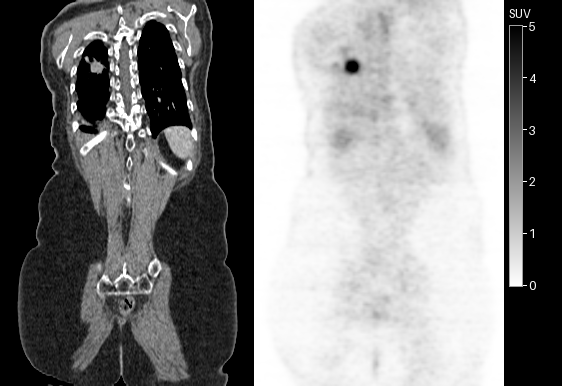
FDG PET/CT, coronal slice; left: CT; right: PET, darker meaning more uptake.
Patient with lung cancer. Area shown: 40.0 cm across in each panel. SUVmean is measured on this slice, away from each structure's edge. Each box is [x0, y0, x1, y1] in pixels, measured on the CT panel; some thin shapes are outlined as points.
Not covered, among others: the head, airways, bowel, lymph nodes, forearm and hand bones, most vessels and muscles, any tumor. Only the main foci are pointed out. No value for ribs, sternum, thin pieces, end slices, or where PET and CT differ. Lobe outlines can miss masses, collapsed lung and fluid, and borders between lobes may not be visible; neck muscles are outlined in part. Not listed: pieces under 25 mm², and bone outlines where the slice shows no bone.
The plane lies in the back part of the trunk.
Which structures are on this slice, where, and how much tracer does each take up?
On this slice:
- Lower lobe of the left lung: [137, 26, 190, 138]; mean SUV 0.8
- Lower lobe of the right lung: [75, 71, 108, 128] and [95, 43, 107, 59] and [78, 51, 86, 63]
- Upper lobe of the left lung: outline 151,19 156,22 160,22 165,26 171,40 169,40 155,25 145,25 146,22 150,21
- Upper lobe of the right lung: [87, 39, 101, 46]
- Spleen: [164, 126, 193, 158]; mean SUV 1.4
- Left paraspinal muscles: [128, 150, 170, 274] and [123, 6, 140, 25]; mean SUV 0.8
- Right paraspinal muscles: [84, 139, 124, 276] and [103, 11, 118, 33]; mean SUV 0.8
- Left gluteus maximus: [133, 266, 183, 378]; mean SUV 0.6
- Right gluteus maximus: [75, 268, 110, 364]; mean SUV 0.6
- Left iliac bone: [148, 257, 160, 276]; mean SUV 0.7
- Sacrum: [97, 264, 152, 293]; mean SUV 0.7
- Left scapula: outline 167,6 169,6 171,9 174,9 175,11 177,9 177,12 182,17 187,17 191,10 191,7 192,6 195,7 195,10 188,17 185,24 185,35 188,37 188,40 190,43 189,53 187,51 188,39 185,36 184,21 182,20 180,16 178,16 176,14 174,10 167,10
- Right scapula: outline 70,34 71,34 72,36 71,37 71,40 69,41 69,44 67,45 67,48 64,52 64,55 62,58 61,65 59,66 57,65 57,58 61,55 62,51 64,50 66,45 68,44 68,39 70,36
- Vertebrae (parts of 13 levels): [118, 6, 121, 14] and [119, 17, 124, 25] and [114, 19, 141, 36] and [108, 36, 120, 46] and [127, 36, 134, 44] and [116, 47, 118, 59] and [130, 51, 131, 63] and [116, 66, 118, 76] and [130, 66, 133, 78] and [116, 81, 119, 89] and [130, 81, 133, 87] and [116, 94, 122, 111] and [132, 94, 136, 102] and [109, 105, 141, 130] and [137, 129, 144, 138] and [125, 135, 135, 151] and [127, 157, 131, 170] and [123, 178, 129, 190] and [127, 197, 129, 203]; mean SUV 1.2
- Right ribs: [83, 32, 106, 40] and [108, 47, 113, 55] and [74, 49, 82, 57] and [110, 62, 113, 70] and [70, 67, 75, 76] and [110, 77, 114, 87] and [70, 84, 74, 95] and [110, 92, 114, 100] and [70, 103, 75, 113] and [106, 109, 113, 117] and [72, 122, 77, 132] and outline 102,131 106,131 106,134 102,140 95,141 84,155 79,155 79,150 84,144 93,141
- Left ribs: [141, 11, 165, 23] and [167, 24, 176, 33] and [135, 32, 140, 40] and [172, 41, 181, 50] and [133, 45, 136, 55] and [178, 58, 184, 68] and [133, 60, 136, 70] and [134, 73, 138, 83] and [182, 79, 187, 89] and [136, 92, 140, 98] and [188, 101, 192, 110] and [141, 107, 144, 113] and [146, 127, 149, 134] and [193, 129, 196, 140] and [188, 161, 192, 170] and [160, 163, 177, 175]
There is a focus of increased uptake in the chest, right of the midline (peak above the display maximum of SUV 5), at [91, 60, 104, 72].